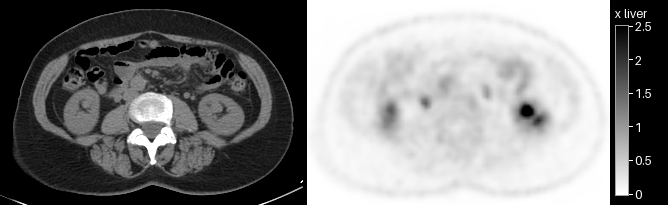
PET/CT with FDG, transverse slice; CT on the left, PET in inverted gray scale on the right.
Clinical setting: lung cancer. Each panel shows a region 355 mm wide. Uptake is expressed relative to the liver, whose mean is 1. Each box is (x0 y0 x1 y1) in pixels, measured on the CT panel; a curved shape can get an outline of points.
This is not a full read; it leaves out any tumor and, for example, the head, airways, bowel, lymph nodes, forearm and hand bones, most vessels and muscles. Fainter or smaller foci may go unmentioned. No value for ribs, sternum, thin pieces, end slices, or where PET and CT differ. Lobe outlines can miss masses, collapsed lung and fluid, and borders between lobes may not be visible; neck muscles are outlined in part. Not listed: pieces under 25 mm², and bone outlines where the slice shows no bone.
Abdominal level.
Structures:
Left kidney: (198 93 243 134)
Right kidney: (63 89 98 133)
Aorta: (130 75 144 89)
Inferior vena cava: (124 88 137 99)
Left deep back muscles: (159 139 209 175); mean uptake 0.3 times the liver's
Right deep back muscles: (92 143 146 175); mean uptake 0.3 times the liver's
Left psoas: (173 98 196 128); mean uptake 0.3 times the liver's
Right psoas: (102 105 126 132); mean uptake 0.4 times the liver's
Vertebrae (parts of two levels): (137 93 175 143) and (127 129 140 143) and outline 160,134 165,135 168,141 156,147 155,162 151,163 147,148 143,144 135,143 135,140 142,135 151,144
On PET there is increased uptake at (214 105 226 116), in or next to the left kidney (peak over 2.5 x liver, where the scale ends).